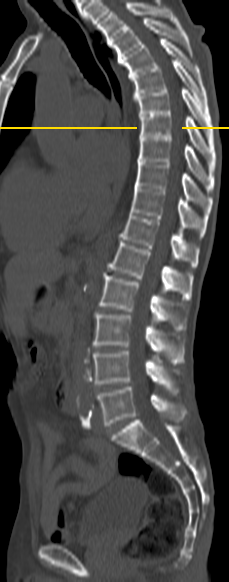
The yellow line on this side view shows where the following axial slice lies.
Level: T8.
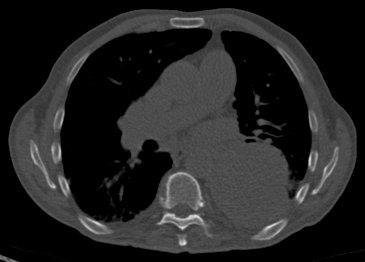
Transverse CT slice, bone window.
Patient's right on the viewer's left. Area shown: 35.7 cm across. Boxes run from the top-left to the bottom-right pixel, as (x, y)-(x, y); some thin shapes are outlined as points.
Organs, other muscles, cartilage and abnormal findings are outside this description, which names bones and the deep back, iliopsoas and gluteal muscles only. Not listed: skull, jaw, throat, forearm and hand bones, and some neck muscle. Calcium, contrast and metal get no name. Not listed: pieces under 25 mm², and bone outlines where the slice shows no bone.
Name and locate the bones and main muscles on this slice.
| Structure | Location |
|---|---|
| part of T7 | (178, 234)-(185, 245) |
| T8 vertebra | (165, 172)-(202, 210) and (157, 214)-(210, 234) |
| left 4th rib | (278, 48)-(302, 80) |
| left 5th rib | (309, 111)-(316, 131) |
| left 6th rib | (308, 152)-(317, 171) |
| left 7th rib | (295, 185)-(307, 204) |
| left 8th rib | (252, 220)-(285, 239) |
| right 4th rib | (66, 54)-(87, 84) |
| right 5th rib | (54, 109)-(63, 131) |
| right 6th rib | (52, 143)-(60, 164) |
| right 7th rib | (58, 177)-(70, 196) |
| right 8th rib | (80, 217)-(111, 233) |
| sternum | (170, 17)-(204, 27) |
| left scapula | (312, 147)-(338, 193) |
| right scapula | outline (31, 141) (37, 147) (47, 173) (55, 185) (54, 188) (47, 183) (44, 174) (31, 157) |
| left deep back muscles | (189, 228)-(225, 247) |
| right deep back muscles | (137, 226)-(176, 247) |